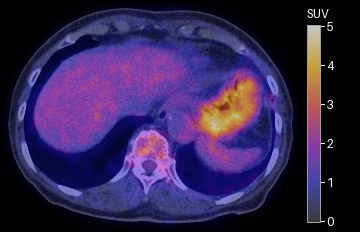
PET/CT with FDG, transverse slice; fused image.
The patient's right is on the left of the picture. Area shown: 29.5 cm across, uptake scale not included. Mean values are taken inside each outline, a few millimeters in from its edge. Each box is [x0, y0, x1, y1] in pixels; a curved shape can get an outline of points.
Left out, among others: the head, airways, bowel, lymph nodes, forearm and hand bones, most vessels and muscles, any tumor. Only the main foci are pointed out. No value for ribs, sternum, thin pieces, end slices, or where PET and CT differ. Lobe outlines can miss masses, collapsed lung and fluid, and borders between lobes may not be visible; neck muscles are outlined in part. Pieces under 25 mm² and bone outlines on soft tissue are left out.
Lower chest and upper abdomen.
Structures:
Liver: [32, 47, 187, 151]; SUVmean 1.8
Left lower lobe: [175, 146, 267, 194]; SUVmean 1.0
Right lower lobe: outline 57,52 67,56 57,61 37,89 30,112 34,136 48,149 62,155 82,155 101,144 125,118 145,117 150,120 131,130 121,168 110,179 96,185 69,186 52,179 34,162 26,142 25,112 32,87 43,67; SUVmean 0.6
Right middle lobe: [58, 37, 93, 54]
Spleen: [197, 137, 261, 172]; SUVmean 1.9
Stomach: [194, 70, 261, 140]; SUVmean 3.5
Aorta: [168, 112, 194, 143]; SUVmean 1.6
Inferior vena cava: [125, 98, 150, 116]; SUVmean 1.1
Left deep back muscles: [151, 183, 202, 211]; SUVmean 0.8
Right deep back muscles: [91, 178, 141, 206]; SUVmean 0.8
Vertebrae (parts of two levels): [129, 130, 170, 180] and [137, 173, 161, 193]; SUVmean 2.4
Right ribs: [60, 37, 74, 46] and [29, 69, 41, 85] and [18, 101, 25, 119] and [22, 141, 34, 169] and [110, 156, 131, 182] and [58, 184, 79, 194]
Left ribs: [237, 46, 245, 52] and [266, 75, 276, 92] and [276, 113, 281, 131] and [266, 147, 278, 174] and [168, 160, 187, 189] and [217, 192, 242, 203]